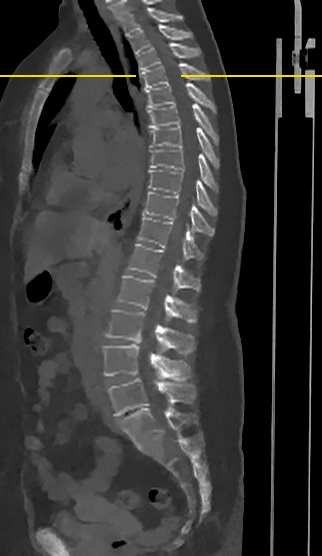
The yellow line on this side view shows where the following axial slice lies.
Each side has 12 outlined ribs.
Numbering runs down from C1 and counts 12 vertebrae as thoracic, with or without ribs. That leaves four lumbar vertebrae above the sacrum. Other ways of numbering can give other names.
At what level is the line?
The slice is at T4.
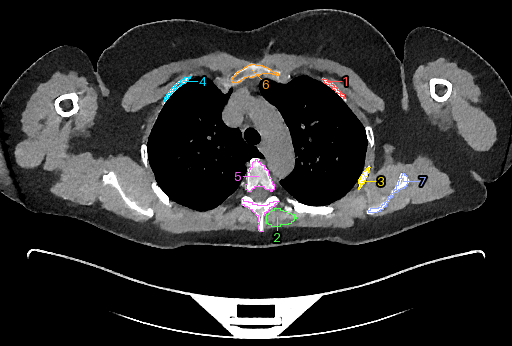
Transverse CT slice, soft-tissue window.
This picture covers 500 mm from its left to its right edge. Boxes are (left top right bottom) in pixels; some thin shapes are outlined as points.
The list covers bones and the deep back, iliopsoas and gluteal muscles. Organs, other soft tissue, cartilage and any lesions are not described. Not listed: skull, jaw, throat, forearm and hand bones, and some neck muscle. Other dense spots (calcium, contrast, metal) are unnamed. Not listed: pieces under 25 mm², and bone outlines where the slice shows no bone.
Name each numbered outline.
1: left 2nd rib
2: left deep back muscles
3: left 4th rib
4: right 2nd rib
5: T4 vertebra
6: sternum
7: left scapula
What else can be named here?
Part of T5: (267 196 277 201) and (284 205 291 212) and (242 196 252 201)
Left 3rd rib: (366 127 373 146)
Left 5th rib: (289 201 333 213)
Right 3rd rib: (141 144 146 164)
Right 4th rib: (152 184 168 204)
Left humerus: (430 78 452 102)
Right humerus: (55 93 77 115)
Right scapula: outline 110,172 117,179 125,197 143,210 149,208 152,212 151,215 141,214 130,207 121,197 120,192 104,181 104,176
Right deep back muscles: (224 208 256 227)